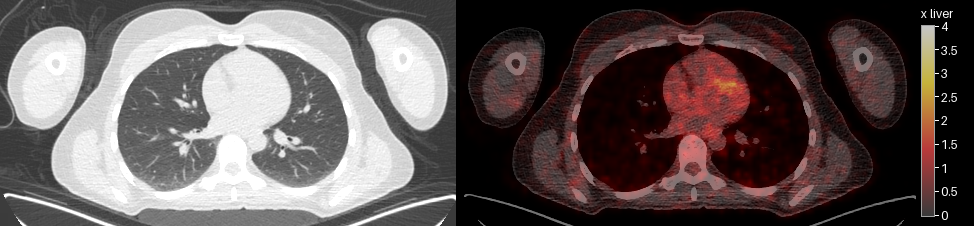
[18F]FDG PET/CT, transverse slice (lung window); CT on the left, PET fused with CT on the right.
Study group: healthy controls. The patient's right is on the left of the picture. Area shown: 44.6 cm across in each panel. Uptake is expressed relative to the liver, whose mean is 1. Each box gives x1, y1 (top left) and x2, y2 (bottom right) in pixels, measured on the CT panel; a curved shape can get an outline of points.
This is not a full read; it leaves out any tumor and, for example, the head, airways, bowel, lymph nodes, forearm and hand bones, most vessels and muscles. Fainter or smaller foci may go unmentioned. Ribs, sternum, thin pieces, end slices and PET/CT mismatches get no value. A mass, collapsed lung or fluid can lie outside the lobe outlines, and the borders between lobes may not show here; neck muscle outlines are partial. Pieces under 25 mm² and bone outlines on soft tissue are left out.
Chest.
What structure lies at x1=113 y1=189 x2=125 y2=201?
Right scapula.
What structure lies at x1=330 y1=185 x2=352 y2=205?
Left scapula.
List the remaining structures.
Left atrium: x1=215 y1=102 x2=269 y2=129; mean uptake 0.8 times the liver's
Myocardium: x1=250 y1=76 x2=291 y2=116; peak uptake 2.4 times the liver's mean
Vertebrae (parts of two levels): x1=204 y1=136 x2=262 y2=189 and x1=232 y1=188 x2=235 y2=199; mean uptake 0.9 times the liver's
Sternum: x1=217 y1=34 x2=244 y2=45
Left upper lobe: x1=248 y1=46 x2=349 y2=134; mean uptake 0.2 times the liver's
Right ribs: x1=156 y1=45 x2=175 y2=58 and x1=121 y1=76 x2=132 y2=93 and x1=113 y1=105 x2=120 y2=119 and x1=112 y1=133 x2=117 y2=150 and x1=121 y1=162 x2=132 y2=182 and x1=197 y1=177 x2=206 y2=185 and x1=156 y1=185 x2=195 y2=198
Right lower lobe: x1=118 y1=116 x2=219 y2=190; mean uptake 0.3 times the liver's
Right deep back muscles: x1=195 y1=183 x2=229 y2=201; mean uptake 0.2 times the liver's
Right atrium: x1=201 y1=66 x2=229 y2=110; mean uptake 1.0 times the liver's
Left ribs: x1=290 y1=48 x2=303 y2=58 and x1=329 y1=73 x2=339 y2=89 and x1=344 y1=102 x2=349 y2=115 and x1=349 y1=130 x2=354 y2=144 and x1=333 y1=159 x2=346 y2=179 and x1=284 y1=187 x2=314 y2=195
Left lower lobe: x1=253 y1=124 x2=349 y2=187; mean uptake 0.3 times the liver's
Right ventricle: x1=224 y1=51 x2=277 y2=84; mean uptake 0.8 times the liver's
Right middle lobe: x1=118 y1=44 x2=236 y2=124; mean uptake 0.2 times the liver's
Left humerus: x1=393 y1=47 x2=412 y2=71; mean uptake 0.1 times the liver's
Aorta: x1=248 y1=133 x2=266 y2=150 and x1=231 y1=89 x2=241 y2=100; mean uptake 0.8 times the liver's
Right humerus: x1=45 y1=52 x2=66 y2=74; mean uptake 0.3 times the liver's
Left deep back muscles: x1=238 y1=183 x2=274 y2=199; mean uptake 0.4 times the liver's
Left ventricle: x1=244 y1=86 x2=280 y2=109; mean uptake 0.9 times the liver's